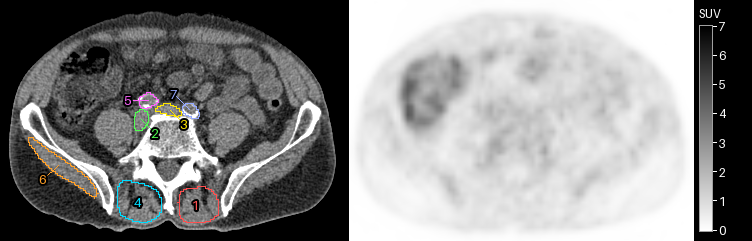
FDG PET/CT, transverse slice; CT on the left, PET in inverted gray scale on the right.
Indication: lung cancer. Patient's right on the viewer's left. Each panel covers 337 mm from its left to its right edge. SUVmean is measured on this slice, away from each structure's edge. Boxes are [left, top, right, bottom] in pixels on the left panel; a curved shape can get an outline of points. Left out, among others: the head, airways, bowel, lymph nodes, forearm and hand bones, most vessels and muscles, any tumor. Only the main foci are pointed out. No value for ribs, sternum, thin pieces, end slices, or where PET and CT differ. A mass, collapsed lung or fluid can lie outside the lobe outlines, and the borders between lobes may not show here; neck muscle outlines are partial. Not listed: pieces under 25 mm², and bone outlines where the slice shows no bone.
The slice passes through the pelvis.
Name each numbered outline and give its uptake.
1: left deep back muscles, SUVmean 0.7
2: right common iliac vein, SUVmean 1.8
3: left iliac vein
4: right deep back muscles, SUVmean 0.8
5: right iliac artery
6: right gluteus medius, SUVmean 0.8
7: left common iliac artery
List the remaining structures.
Left gluteus medius: outline 309,136 313,136 310,148 288,173 244,198 237,196 249,177; SUVmean 0.8
Left psoas: [208, 112, 247, 150]; SUVmean 0.9
Left iliacus: outline 292,114 296,116 293,131 282,147 262,158 239,162 252,148 278,137; SUVmean 0.8
Right psoas: [95, 109, 131, 148]; SUVmean 0.9
Right iliacus: outline 51,129 81,146 96,161 86,161 69,153 55,141; SUVmean 1.0
Left ilium: outline 306,100 319,109 313,130 293,147 246,176 234,193 227,215 223,215 222,196 232,172 278,152 291,138 300,106; SUVmean 1.3
Right ilium: outline 31,102 41,111 42,121 58,145 78,160 98,166 105,172 113,193 110,213 103,207 99,189 87,173 23,127 20,112; SUVmean 1.2
Vertebra: outline 154,116 191,120 202,150 216,159 214,164 191,163 198,181 189,179 171,189 171,213 165,207 162,189 150,179 137,178 143,159 120,161 140,144; SUVmean 1.7
There is also increased uptake at [57, 81, 64, 96] and [58, 105, 63, 118] (brightest of these: peak SUV 4.5 in this picture), outside the named organs.